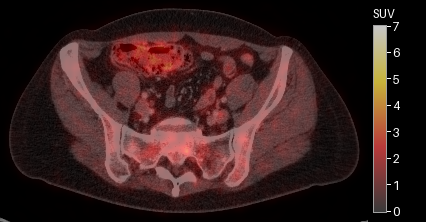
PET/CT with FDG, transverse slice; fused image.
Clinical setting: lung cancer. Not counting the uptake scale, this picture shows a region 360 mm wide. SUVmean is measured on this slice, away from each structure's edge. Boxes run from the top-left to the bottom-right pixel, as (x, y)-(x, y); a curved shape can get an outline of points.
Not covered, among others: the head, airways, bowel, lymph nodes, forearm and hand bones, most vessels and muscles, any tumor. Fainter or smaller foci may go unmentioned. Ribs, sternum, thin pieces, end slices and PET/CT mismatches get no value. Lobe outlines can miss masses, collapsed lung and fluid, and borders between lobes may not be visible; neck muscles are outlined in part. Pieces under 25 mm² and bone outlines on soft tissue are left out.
Pelvic level.
Anatomy and uptake:
Right iliac artery: (142, 92)-(147, 99)
Left iliac vein: (214, 109)-(228, 122)
Right iliac vein: (135, 100)-(148, 114)
Left paraspinal muscles: (183, 183)-(207, 193)
Right paraspinal muscles: (135, 174)-(170, 193); mean SUV 0.9
Left gluteus maximus: (249, 138)-(308, 180); mean SUV 0.8
Right gluteus maximus: (69, 141)-(102, 173); mean SUV 0.8
Left gluteus medius: outline (300, 69) (307, 72) (313, 89) (310, 123) (274, 143) (254, 159) (252, 147) (263, 124) (279, 114) (296, 96); mean SUV 0.8
Right gluteus medius: (51, 77)-(104, 154); mean SUV 0.7
Left gluteus minimus: outline (291, 58) (298, 61) (295, 91) (284, 108) (271, 114) (285, 91)
Right gluteus minimus: (66, 80)-(79, 97)
Left iliopsoas muscle: (226, 57)-(281, 122); mean SUV 0.8
Right iliopsoas muscle: (83, 72)-(139, 120); mean SUV 0.8
Left iliac bone: outline (283, 46) (290, 47) (291, 54) (281, 99) (254, 131) (247, 174) (241, 182) (229, 187) (225, 180) (235, 163) (232, 131) (247, 123) (262, 108) (279, 76); mean SUV 1.5
Right iliac bone: outline (72, 41) (77, 43) (77, 65) (87, 90) (102, 110) (121, 124) (119, 156) (127, 163) (130, 174) (122, 182) (112, 179) (106, 170) (102, 120) (63, 70) (60, 51); mean SUV 1.1
Sacrum: (120, 118)-(233, 179) and outline (157, 167) (164, 167) (174, 178) (191, 172) (194, 180) (185, 180) (180, 183) (178, 196) (174, 196) (172, 194) (174, 184) (170, 179) (159, 177) (155, 170); mean SUV 1.5